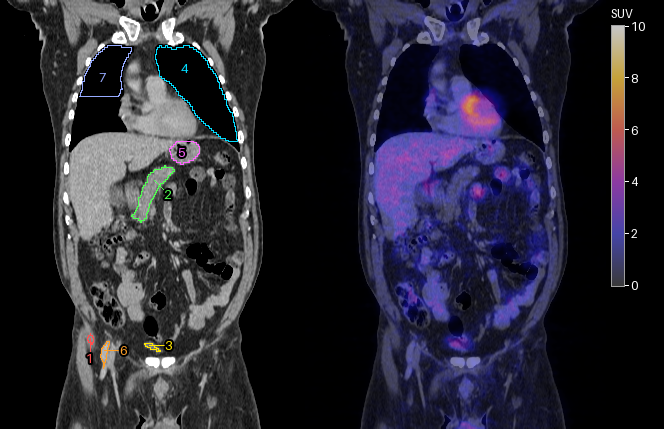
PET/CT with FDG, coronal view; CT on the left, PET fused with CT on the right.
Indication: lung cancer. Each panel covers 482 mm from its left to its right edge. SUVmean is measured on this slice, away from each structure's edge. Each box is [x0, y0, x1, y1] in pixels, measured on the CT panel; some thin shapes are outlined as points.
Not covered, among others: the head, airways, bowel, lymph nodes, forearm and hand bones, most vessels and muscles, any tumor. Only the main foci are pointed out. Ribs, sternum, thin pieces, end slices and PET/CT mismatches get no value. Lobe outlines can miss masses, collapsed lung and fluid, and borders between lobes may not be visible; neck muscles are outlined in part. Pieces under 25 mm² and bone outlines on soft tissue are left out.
The plane lies in the front part of the trunk.
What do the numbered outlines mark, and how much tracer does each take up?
1: right iliopsoas
2: pancreas, SUVmean 1.2
3: urinary bladder
4: left upper lobe, SUVmean 0.4
5: stomach, SUVmean 2.0
6: right external iliac or femoral artery
7: right upper lobe, SUVmean 0.3
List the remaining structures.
Gallbladder: [109, 185, 123, 205]; SUVmean 1.6
Liver: [68, 133, 175, 239]; SUVmean 2.6
Left lower lobe: [232, 142, 238, 149]
Right lower lobe: [70, 142, 75, 149]
Right middle lobe: [71, 97, 125, 141]; SUVmean 0.3
Myocardium: [155, 97, 197, 138]; SUVmean 4.3
Right atrium: [115, 94, 136, 130]; SUVmean 1.6
Left ventricle: [166, 105, 193, 134]; SUVmean 4.2
Right ventricle: [137, 90, 167, 138]; SUVmean 2.1
Aorta: [128, 81, 138, 93] and [129, 64, 137, 72]
Right femoral vein: [107, 348, 114, 366]
Portal and splenic vein: [126, 157, 130, 160]
Pulmonary artery: [145, 75, 164, 91]; SUVmean 1.6
Left pubic bone near the pubic tubercle: [161, 358, 174, 368]
Right pubic bone near the pubic tubercle: [144, 358, 158, 366]
Left clavicle: [162, 19, 174, 38]; SUVmean 0.8
Right clavicle: [120, 17, 139, 40]; SUVmean 0.7
Right ribs: [112, 32, 124, 42] and [98, 45, 103, 50] and [85, 58, 90, 66] and [77, 77, 81, 85] and [72, 94, 77, 102] and [68, 111, 73, 119] and [65, 135, 69, 143] and [63, 163, 67, 173] and [63, 193, 67, 203] and [65, 215, 69, 224]
Left ribs: [176, 34, 182, 44] and [192, 43, 198, 50] and [208, 58, 212, 65] and [219, 77, 224, 83] and [225, 92, 230, 100] and [233, 107, 237, 115] and [238, 131, 242, 141] and [241, 157, 245, 168] and [246, 185, 249, 198]
There is also increased uptake at [170, 189, 176, 196] and [196, 172, 198, 175] (brightest of these: peak SUV 4.6 in this picture), outside the named organs.